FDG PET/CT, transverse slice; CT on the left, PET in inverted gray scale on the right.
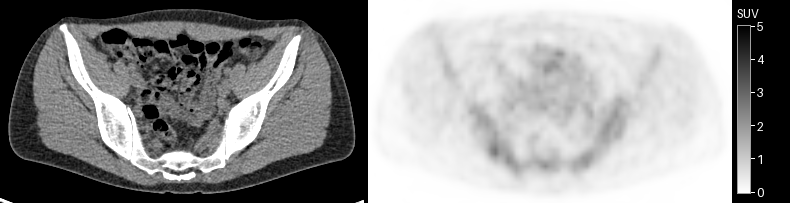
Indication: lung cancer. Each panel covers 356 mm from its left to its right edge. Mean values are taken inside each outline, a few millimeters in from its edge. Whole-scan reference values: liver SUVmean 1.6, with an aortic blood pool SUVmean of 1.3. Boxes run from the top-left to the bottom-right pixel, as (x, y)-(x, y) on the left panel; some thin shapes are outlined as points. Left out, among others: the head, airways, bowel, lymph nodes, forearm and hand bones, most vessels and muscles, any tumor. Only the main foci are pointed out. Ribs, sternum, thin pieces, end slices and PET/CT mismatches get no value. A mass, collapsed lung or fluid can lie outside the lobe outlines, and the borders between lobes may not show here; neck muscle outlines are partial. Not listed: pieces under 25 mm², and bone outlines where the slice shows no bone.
The slice passes through the pelvis.
Outlined structures:
- Left iliac artery: (224, 68)-(229, 74)
- Right iliac artery: (128, 63)-(135, 71)
- Left iliac vein: (218, 80)-(230, 96)
- Right iliac vein: (130, 72)-(141, 87)
- Left gluteus maximus: outline (316, 115) (324, 115) (326, 125) (323, 136) (312, 147) (268, 160) (237, 176) (222, 176) (225, 166) (243, 157) (262, 141) (297, 128); SUVmean 0.4
- Right gluteus maximus: outline (39, 114) (56, 118) (87, 135) (105, 151) (129, 161) (140, 171) (140, 179) (113, 173) (48, 142) (39, 127); SUVmean 0.4
- Left gluteus medius: (268, 49)-(327, 128); SUVmean 0.6
- Right gluteus medius: (34, 48)-(96, 131); SUVmean 0.6
- Left gluteus minimus: outline (305, 41) (314, 51) (300, 80) (278, 102) (273, 102) (276, 92) (295, 67) (299, 44); SUVmean 0.6
- Right gluteus minimus: outline (57, 38) (63, 41) (70, 71) (89, 95) (90, 107) (68, 87) (57, 67) (54, 56); SUVmean 0.6
- Left iliopsoas: (227, 35)-(290, 96); SUVmean 0.5
- Right iliopsoas: (79, 40)-(129, 94); SUVmean 0.6
- Left ilium: outline (295, 36) (299, 36) (299, 44) (293, 70) (268, 100) (259, 132) (247, 145) (226, 156) (226, 131) (232, 110) (265, 87) (280, 67); SUVmean 1.4
- Right ilium: outline (60, 25) (64, 25) (75, 40) (88, 76) (105, 93) (124, 105) (131, 128) (128, 158) (103, 141) (96, 105) (74, 76); SUVmean 1.3
- Sacrum: outline (129, 113) (135, 122) (142, 150) (149, 159) (156, 160) (172, 153) (207, 159) (217, 152) (224, 140) (224, 165) (212, 168) (210, 172) (191, 167) (194, 176) (188, 179) (168, 179) (159, 170) (146, 172) (131, 161) (132, 122); SUVmean 1.7